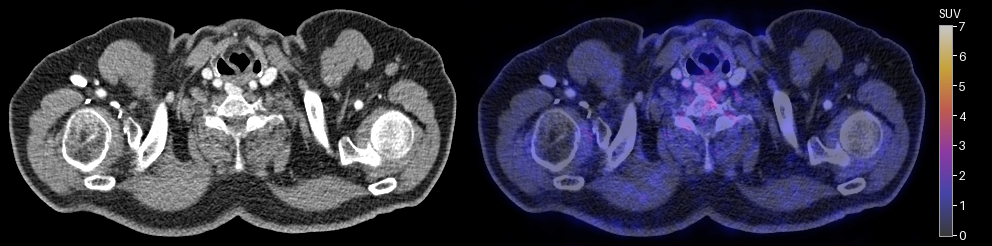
PET/CT with FDG, axial slice; left: CT; right: fused PET/CT.
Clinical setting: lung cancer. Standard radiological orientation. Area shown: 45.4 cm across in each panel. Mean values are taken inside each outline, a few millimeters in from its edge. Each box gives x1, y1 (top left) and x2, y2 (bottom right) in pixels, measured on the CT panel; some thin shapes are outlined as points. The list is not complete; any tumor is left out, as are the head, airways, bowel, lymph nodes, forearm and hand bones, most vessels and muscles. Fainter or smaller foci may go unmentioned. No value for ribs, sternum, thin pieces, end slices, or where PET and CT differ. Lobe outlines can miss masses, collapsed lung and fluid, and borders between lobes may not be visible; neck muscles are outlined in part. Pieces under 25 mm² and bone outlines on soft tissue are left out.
Lower neck.
| Structure | Location | Uptake |
|---|---|---|
| left deep back muscles (part) | x1=246 y1=135 x2=274 y2=168 | SUVmean about 1.0 |
| right deep back muscles (part) | x1=198 y1=135 x2=228 y2=165 | SUVmean about 1.1 |
| left clavicle | x1=305 y1=92 x2=330 y2=152 | SUVmean about 0.8 |
| right clavicle | x1=131 y1=106 x2=165 y2=170 | SUVmean about 1.0 |
| left humerus | x1=369 y1=110 x2=413 y2=160 | SUVmean about 0.5 |
| right humerus | x1=62 y1=109 x2=111 y2=171 | SUVmean about 0.5 |
| left scapula | x1=339 y1=137 x2=383 y2=165 and x1=369 y1=178 x2=396 y2=194 | SUVmean about 0.8 |
| right scapula | x1=84 y1=172 x2=114 y2=189 and x1=124 y1=123 x2=140 y2=150 | SUVmean about 0.7 |
| cervical vertebrae (parts of two levels) | x1=213 y1=96 x2=264 y2=116 and x1=247 y1=116 x2=277 y2=125 and x1=247 y1=117 x2=257 y2=123 and x1=206 y1=117 x2=220 y2=125 and x1=210 y1=122 x2=226 y2=132 and x1=247 y1=123 x2=260 y2=132 and x1=233 y1=134 x2=240 y2=142 and x1=236 y1=157 x2=240 y2=167 | SUVmean about 1.9 |